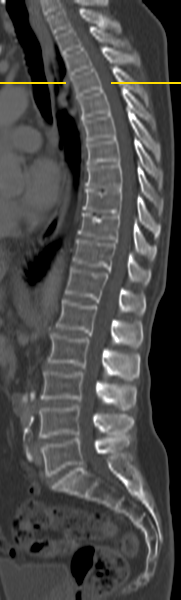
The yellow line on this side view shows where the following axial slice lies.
The line runs through the body of T4.
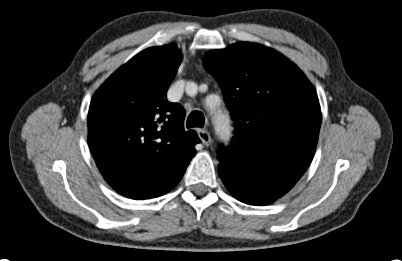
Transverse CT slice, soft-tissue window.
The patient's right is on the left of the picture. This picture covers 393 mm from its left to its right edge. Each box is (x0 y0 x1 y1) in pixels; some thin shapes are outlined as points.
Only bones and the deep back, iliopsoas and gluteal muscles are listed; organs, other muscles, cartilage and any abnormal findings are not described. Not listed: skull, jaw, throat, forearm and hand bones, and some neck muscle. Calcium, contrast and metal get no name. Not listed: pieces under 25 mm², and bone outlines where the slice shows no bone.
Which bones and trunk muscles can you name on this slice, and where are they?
| Structure | Location |
|---|---|
| T4 vertebra | (185 152 215 186) and (182 195 216 217) |
| part of T5 | (205 193 216 200) and (220 206 232 212) and (165 202 176 208) and (183 192 195 198) |
| left 3rd rib | (317 85 325 117) |
| left 4th rib | (308 150 319 180) |
| left 5th rib | outline 217,187 227,196 248,206 282,208 267,214 241,213 218,195 |
| right 2nd rib | (125 39 153 61) |
| right 3rd rib | (80 95 90 118) |
| right 4th rib | (80 139 90 166) |
| right 5th rib | outline 102,185 112,193 134,201 159,198 181,187 182,190 158,209 126,208 111,200 |
| sternum | (193 30 222 48) |
| left scapula | outline 340,159 346,160 348,166 338,174 335,185 328,195 306,209 297,219 294,228 272,229 273,226 289,223 299,212 325,195 333,183 336,163 |
| right scapula | outline 57,160 64,163 69,189 80,202 112,221 138,220 108,228 98,226 97,217 71,196 61,174 53,169 |
| left deep back muscles | (203 207 236 228) |
| right deep back muscles | (162 204 195 228) |